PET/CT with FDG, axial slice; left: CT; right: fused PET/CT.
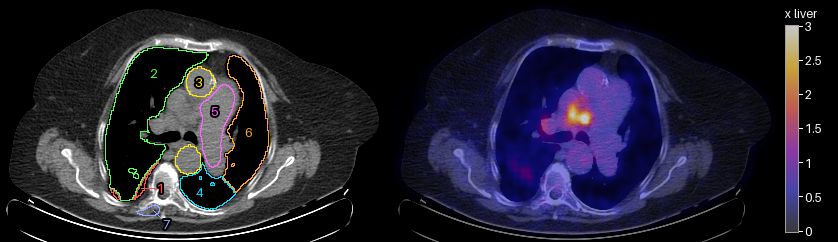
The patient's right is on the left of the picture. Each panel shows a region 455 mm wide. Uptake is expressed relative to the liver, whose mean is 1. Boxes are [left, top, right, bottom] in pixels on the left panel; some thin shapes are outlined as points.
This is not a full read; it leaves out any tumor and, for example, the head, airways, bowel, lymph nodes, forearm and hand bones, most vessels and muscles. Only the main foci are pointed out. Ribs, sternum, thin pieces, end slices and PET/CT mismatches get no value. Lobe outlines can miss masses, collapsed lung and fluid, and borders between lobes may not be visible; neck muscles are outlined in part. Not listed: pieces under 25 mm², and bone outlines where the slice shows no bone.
Chest.
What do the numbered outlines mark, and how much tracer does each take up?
1: lower lobe of the right lung
2: upper lobe of the right lung, about 0.4 x liver
3: aorta, about 0.8 x liver
4: lower lobe of the left lung, about 0.3 x liver
5: pulmonary artery, about 0.7 x liver
6: upper lobe of the left lung, about 0.3 x liver
7: right paraspinal muscles
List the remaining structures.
Left paraspinal muscles: [167, 206, 185, 216]
Left scapula: [247, 157, 293, 198]
Right scapula: outline 65,149 69,149 72,152 72,158 78,165 78,178 80,181 86,187 97,193 99,197 87,191 77,181 76,168 73,164 69,163 68,158 62,152
Sternum: [184, 40, 213, 51]
Vertebra: outline 158,170 162,181 169,185 171,182 173,194 184,204 186,210 171,202 151,202 140,208 141,202 152,193 154,173
Right ribs: [118, 39, 156, 84] and [99, 123, 104, 147] and [99, 162, 105, 179] and [105, 194, 122, 205]
Left ribs: outline 241,51 260,74 266,93 267,114 259,80 253,68 240,54 and [268, 143, 274, 162] and [248, 175, 259, 189] and outline 177,188 183,197 193,206 204,210 221,209 222,212 219,214 203,214 191,210 176,193
There is a focus of increased uptake in the chest, left of the midline, next to the pulmonary artery (peak above the display maximum of 3 x liver), at [173, 97, 198, 126]. Focal uptake in the chest, near the midline, next to the upper lobe of the right lung, at [150, 119, 153, 130]: up to 1.5 x liver.